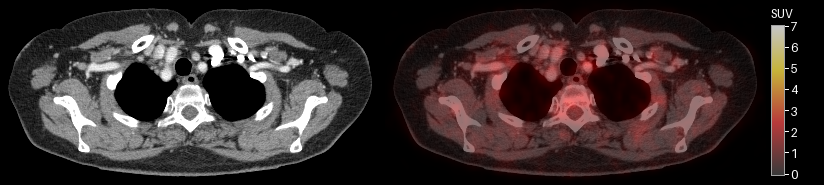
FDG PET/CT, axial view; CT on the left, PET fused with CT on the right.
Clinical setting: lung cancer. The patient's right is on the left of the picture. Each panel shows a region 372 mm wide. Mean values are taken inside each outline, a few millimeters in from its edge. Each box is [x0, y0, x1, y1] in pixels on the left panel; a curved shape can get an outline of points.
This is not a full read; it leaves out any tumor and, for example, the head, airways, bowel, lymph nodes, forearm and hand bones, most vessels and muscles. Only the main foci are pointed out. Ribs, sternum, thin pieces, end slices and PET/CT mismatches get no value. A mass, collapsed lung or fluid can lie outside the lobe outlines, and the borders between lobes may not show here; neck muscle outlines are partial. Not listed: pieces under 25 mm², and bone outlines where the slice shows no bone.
Level of the thoracic inlet.
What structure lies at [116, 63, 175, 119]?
Upper lobe of the right lung, mean SUV 0.5.
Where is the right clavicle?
At [132, 34, 154, 51].
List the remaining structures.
Left paraspinal muscles: [194, 125, 224, 145]; mean SUV 0.6
Upper lobe of the left lung: [204, 65, 264, 120]; mean SUV 0.4
Right paraspinal muscles: [156, 125, 186, 145]; mean SUV 0.8
Left clavicle: [227, 37, 248, 54]
Left scapula: outline 310,96 325,97 326,101 312,109 299,135 301,148 293,152 290,147 299,136 298,131 293,126 284,129 282,125 300,116; mean SUV 0.7
Right ribs: [107, 74, 121, 88] and [166, 98, 172, 109] and [114, 114, 135, 125]
Right scapula: outline 65,95 75,101 81,113 94,125 84,125 79,133 88,147 87,151 79,149 79,134 70,113 54,101 54,98; mean SUV 1.0
Left ribs: [250, 72, 266, 80] and [256, 103, 270, 119]
Vertebra: [159, 94, 213, 131]